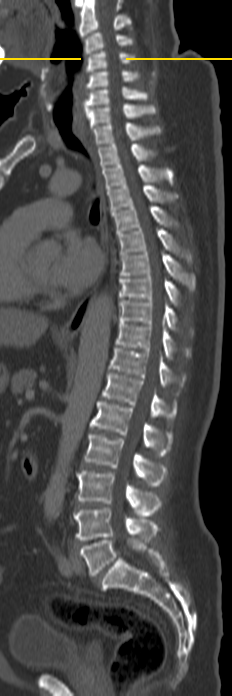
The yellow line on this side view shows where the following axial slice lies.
Level: C4.
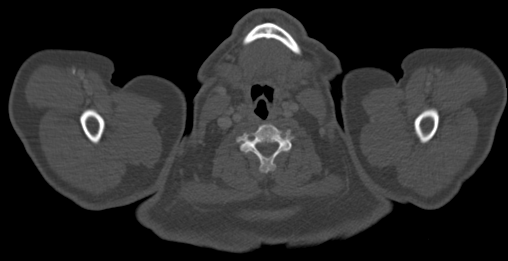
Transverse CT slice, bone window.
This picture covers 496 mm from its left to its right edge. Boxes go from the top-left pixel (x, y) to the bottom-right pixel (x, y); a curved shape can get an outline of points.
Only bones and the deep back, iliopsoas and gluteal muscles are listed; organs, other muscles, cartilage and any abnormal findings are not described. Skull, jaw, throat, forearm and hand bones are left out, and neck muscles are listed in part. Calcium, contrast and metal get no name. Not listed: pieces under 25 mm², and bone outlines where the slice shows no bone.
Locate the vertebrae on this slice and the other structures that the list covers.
On this slice:
- C4: (237, 125) to (293, 171)
- Left humerus: (414, 108) to (438, 143)
- Right humerus: (80, 109) to (104, 144)